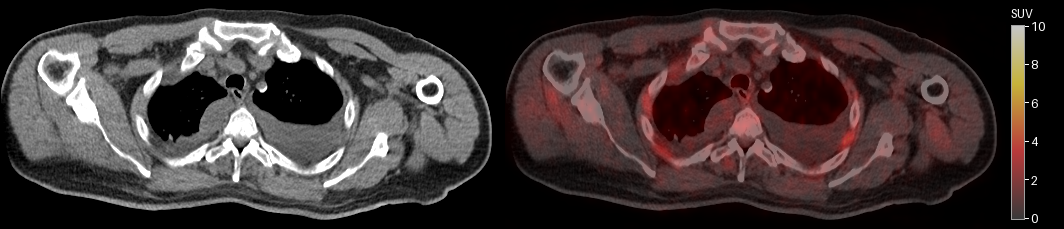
18F-FDG PET/CT, axial slice; CT on the left, PET fused with CT on the right.
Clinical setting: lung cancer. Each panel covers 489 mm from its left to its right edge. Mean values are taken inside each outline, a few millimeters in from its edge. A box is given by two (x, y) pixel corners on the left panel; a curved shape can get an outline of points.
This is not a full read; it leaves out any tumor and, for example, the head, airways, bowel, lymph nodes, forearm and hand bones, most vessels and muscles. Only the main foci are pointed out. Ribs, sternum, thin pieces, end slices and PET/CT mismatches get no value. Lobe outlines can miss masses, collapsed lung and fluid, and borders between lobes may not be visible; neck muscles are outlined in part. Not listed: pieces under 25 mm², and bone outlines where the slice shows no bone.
The slice passes through the chest.
The left upper lobe is at (254, 61)-(340, 123), SUVmean 0.9. Right upper lobe, (149, 73)-(225, 138), SUVmean 0.9. Left deep back muscles, (241, 158)-(273, 183), SUVmean 0.7. The right deep back muscles are at (203, 155)-(233, 178), SUVmean 1.3. The left clavicle is at (259, 43)-(271, 54). The right clavicle is at (198, 27)-(221, 49). Left humerus (416, 75)-(443, 103): SUVmean 0.4. Right humerus, (38, 50)-(79, 95), SUVmean 0.4. Left scapula outline (380, 131) (387, 135) (387, 150) (382, 157) (372, 157) (349, 176) (334, 184) (324, 185) (326, 181) (360, 162): SUVmean 1.1. The right scapula is at outline (82, 78) (107, 138) (148, 170) (147, 176) (131, 160) (120, 156) (96, 125) (84, 124) (67, 102) (67, 95), SUVmean 1.1. Sternum at (213, 21)-(271, 43). Vertebrae (parts of two levels), (226, 107)-(256, 135) and (206, 139)-(237, 160) and (243, 139)-(271, 166) and (234, 156)-(240, 180), SUVmean 2.0. Right ribs at (181, 44)-(203, 69) and (144, 72)-(160, 95) and (137, 118)-(148, 143) and outline (222, 133) (223, 137) (211, 145) (205, 155) (197, 160) (186, 161) (182, 165) (171, 165) (167, 161) (185, 158) (195, 150) (217, 141). The left ribs are at (281, 41)-(299, 61) and (317, 59)-(333, 75) and (345, 101)-(353, 128) and outline (257, 135) (301, 170) (314, 169) (338, 150) (342, 149) (342, 152) (333, 165) (322, 171) (298, 172) (274, 162) (259, 143).
A focus of increased uptake lies in the chest, left of the midline, at (336, 129)-(349, 148); peak SUV 4.2 in this picture. A focus of increased uptake lies in the chest, right of the midline, at (151, 144)-(165, 158); peak SUV 3.2 in this picture. Focal uptake in the chest, right of the midline, next to the right upper lobe and a right rib, at (138, 93)-(145, 113): peak SUV 3.0 in this picture.